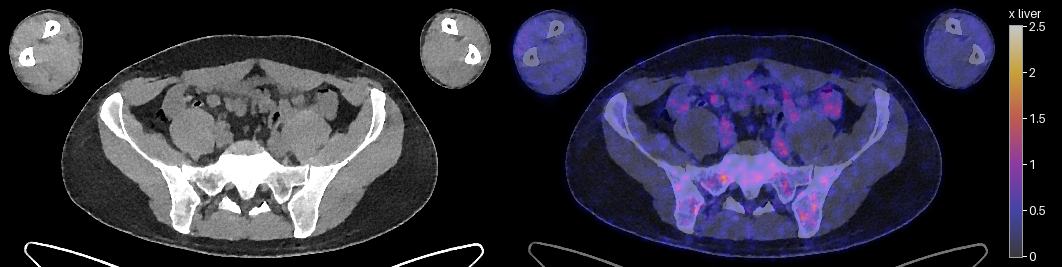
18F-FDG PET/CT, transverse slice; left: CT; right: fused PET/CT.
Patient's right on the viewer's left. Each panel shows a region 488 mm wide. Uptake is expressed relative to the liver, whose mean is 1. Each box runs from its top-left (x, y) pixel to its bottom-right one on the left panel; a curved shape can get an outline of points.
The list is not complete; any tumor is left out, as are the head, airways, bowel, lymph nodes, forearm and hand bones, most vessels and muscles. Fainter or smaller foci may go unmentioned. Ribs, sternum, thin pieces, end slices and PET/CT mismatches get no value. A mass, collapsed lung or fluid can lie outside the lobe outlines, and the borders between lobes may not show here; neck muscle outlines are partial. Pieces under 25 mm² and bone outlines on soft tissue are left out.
Pelvis.
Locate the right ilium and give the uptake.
Outline (117, 90) (122, 95) (121, 114) (125, 131) (149, 155) (163, 164) (179, 167) (200, 199) (187, 234) (172, 226) (169, 215) (171, 193) (160, 169) (127, 140) (117, 136) (100, 116) (106, 97); mean uptake 0.5 times the liver's.
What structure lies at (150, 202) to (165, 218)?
Right gluteus maximus.
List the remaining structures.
Left deep back muscles: (250, 211) to (289, 238); mean uptake 0.2 times the liver's
Left ilium: outline (372, 87) (385, 94) (382, 129) (373, 142) (338, 169) (326, 184) (317, 206) (313, 232) (306, 237) (295, 237) (287, 206) (309, 182) (311, 167) (339, 163) (363, 142) (372, 125); mean uptake 0.7 times the liver's
Right iliac vein: (214, 130) to (227, 146)
Left iliopsoas: (282, 104) to (372, 163); mean uptake 0.2 times the liver's
Right deep back muscles: (197, 205) to (241, 237); mean uptake 0.3 times the liver's
Left iliac vein: (267, 136) to (287, 155); mean uptake 1.0 times the liver's
Right gluteus medius: outline (102, 127) (159, 174) (169, 191) (169, 203) (165, 206) (157, 203) (111, 161) (100, 138); mean uptake 0.2 times the liver's
Left gluteus maximus: (320, 196) to (358, 227); mean uptake 0.2 times the liver's
Right iliopsoas: (126, 110) to (213, 163); mean uptake 0.2 times the liver's
Sacrum: (182, 150) to (308, 205) and (220, 199) to (240, 214) and (246, 203) to (268, 215); mean uptake 0.7 times the liver's
Right iliac artery: (214, 119) to (227, 129)
Left iliac artery: (279, 122) to (286, 128)
Left gluteus medius: outline (393, 111) (401, 122) (401, 140) (395, 161) (346, 200) (336, 206) (325, 206) (323, 199) (334, 179) (379, 141) (387, 130); mean uptake 0.2 times the liver's